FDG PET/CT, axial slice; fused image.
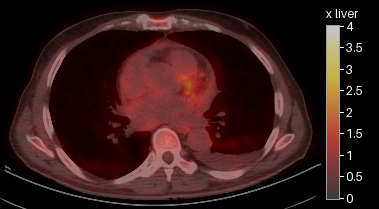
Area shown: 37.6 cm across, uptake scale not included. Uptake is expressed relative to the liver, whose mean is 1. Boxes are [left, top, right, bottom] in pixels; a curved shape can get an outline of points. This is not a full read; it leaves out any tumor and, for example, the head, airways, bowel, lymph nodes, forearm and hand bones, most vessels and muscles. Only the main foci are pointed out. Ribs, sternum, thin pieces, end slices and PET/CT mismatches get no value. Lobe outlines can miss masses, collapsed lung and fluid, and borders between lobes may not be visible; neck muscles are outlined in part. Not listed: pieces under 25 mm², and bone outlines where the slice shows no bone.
The slice passes through the chest.
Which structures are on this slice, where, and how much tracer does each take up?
On this slice:
Left lower lobe: [220, 88, 274, 147]; mean uptake 0.3 times the liver's
Right lower lobe: [55, 119, 148, 172] and [114, 115, 126, 121]; mean uptake 0.3 times the liver's
Right middle lobe: [50, 53, 123, 124]; mean uptake 0.3 times the liver's
Left upper lobe: [172, 30, 270, 112]; mean uptake 0.2 times the liver's
Right upper lobe: [71, 31, 159, 57]
Left atrium: [132, 96, 188, 127]; mean uptake 0.8 times the liver's
Right atrium: [119, 55, 145, 97]; mean uptake 0.8 times the liver's
Right ventricle: [165, 48, 197, 76]; mean uptake 0.8 times the liver's
Aorta: [146, 69, 171, 93] and [187, 128, 209, 149]; mean uptake 0.8 times the liver's
Left deep back muscles: [173, 170, 205, 188]; mean uptake 0.4 times the liver's
Right deep back muscles: [136, 171, 165, 189]; mean uptake 0.4 times the liver's
Left scapula: [275, 134, 293, 149]
Right scapula: [27, 136, 53, 155]
Sternum: [144, 17, 170, 29]
Vertebrae (parts of two levels): [144, 128, 193, 176] and [165, 168, 172, 178]; mean uptake 1.1 times the liver's
Right ribs: [47, 51, 64, 86] and [43, 108, 52, 137] and outline 59,149 77,167 85,178 74,173 63,162 57,151 and outline 152,151 155,158 141,175 123,182 113,182 133,172
Left ribs: [252, 47, 272, 73] and [275, 93, 282, 115] and [264, 129, 278, 155] and [190, 161, 198, 169] and [208, 170, 243, 178]